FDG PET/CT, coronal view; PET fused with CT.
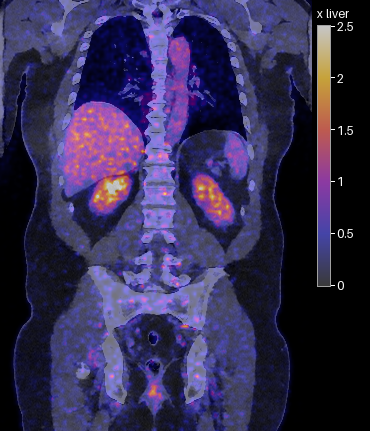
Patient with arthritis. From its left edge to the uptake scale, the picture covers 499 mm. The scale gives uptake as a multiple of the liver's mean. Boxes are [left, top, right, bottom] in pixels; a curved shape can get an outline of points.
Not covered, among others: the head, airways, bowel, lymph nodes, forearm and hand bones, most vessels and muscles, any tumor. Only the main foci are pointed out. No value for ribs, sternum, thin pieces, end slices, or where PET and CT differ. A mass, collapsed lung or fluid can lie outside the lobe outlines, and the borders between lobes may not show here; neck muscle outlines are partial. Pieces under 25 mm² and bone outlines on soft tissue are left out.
The plane lies in the back part of the trunk.
The right adrenal is at [135, 167, 137, 171]. The left kidney is at [192, 174, 235, 225], about 1.4 x liver. Right kidney, [89, 175, 130, 213], about 1.7 x liver. Liver [61, 100, 142, 195]: mean uptake on this slice 1.1 times the whole liver's mean. The lower lobe of the left lung is at [180, 60, 245, 140], about 0.2 x liver. Lower lobe of the right lung, outline 146,61 150,61 151,64 151,98 146,102 148,109 145,114 146,128 143,131 145,140 138,125 125,111 111,101 87,99 81,101 74,108 79,87 106,84 123,72 137,69, about 0.4 x liver. Middle lobe of the right lung: [80, 77, 113, 86]. Upper lobe of the left lung, [173, 15, 237, 94], about 0.2 x liver. Upper lobe of the right lung, [80, 15, 148, 76], about 0.3 x liver. Pancreas at [212, 166, 221, 174]. Spleen [224, 131, 247, 178]: about 0.8 x liver. The aorta is at [166, 37, 189, 144], about 0.9 x liver. Portal or splenic vein at [218, 160, 224, 165] and [207, 159, 211, 164]. The left paraspinal muscles are at [165, 0, 173, 3]. The right paraspinal muscles are at [141, 0, 147, 1]. Left gluteus maximus, [223, 321, 253, 430], about 0.2 x liver. The right gluteus maximus is at [53, 335, 86, 430] and [59, 314, 65, 326], about 0.2 x liver. The left gluteus medius is at [209, 280, 240, 358], about 0.2 x liver. Right gluteus medius [57, 275, 98, 359]: about 0.2 x liver. Left psoas muscle [174, 192, 196, 246]: about 0.2 x liver. The right psoas muscle is at [117, 191, 142, 254], about 0.3 x liver. Left pelvic bone, [184, 334, 207, 403], about 0.3 x liver. Left iliac bone outline 210,267 223,267 225,273 228,274 222,275 215,281 209,291 204,323 201,329 198,330 195,326 185,323 185,321 188,318 192,303 192,285 202,281 208,274: about 0.3 x liver. The right pelvic bone is at outline 91,265 102,267 108,279 118,282 115,301 118,316 122,323 114,326 111,334 117,342 121,355 120,383 125,390 125,398 122,403 112,398 105,390 105,357 101,344 107,336 107,327 104,319 103,297 87,271, about 0.3 x liver. Sacrum [116, 284, 191, 323]: about 0.4 x liver. Right femur: [76, 362, 88, 379]. Left scapula outline 236,0 247,0 246,5 251,19 258,21 261,25 261,28 257,33 252,33 252,30 250,29 249,15 245,6: about 0.2 x liver. Right scapula, outline 58,0 84,0 80,0 66,12 61,33 55,34 51,30 51,24 53,21 60,20 63,16 63,5, about 0.3 x liver. Vertebrae (parts of 17 levels), [132, 0, 154, 10] and [174, 0, 179, 3] and [159, 4, 169, 11] and [143, 11, 173, 29] and [149, 29, 167, 45] and [151, 46, 167, 59] and [152, 60, 165, 73] and [152, 75, 165, 86] and [151, 89, 164, 101] and [147, 104, 165, 115] and [147, 116, 164, 130] and [147, 132, 169, 146] and [145, 149, 169, 161] and [144, 166, 173, 180] and [141, 185, 174, 203] and [142, 207, 174, 226] and [141, 230, 156, 240] and [161, 230, 174, 240] and [135, 252, 151, 263] and [164, 254, 179, 264] and [164, 267, 189, 285] and [123, 269, 148, 284] and [147, 285, 160, 289], about 0.6 x liver. The right ribs are at [134, 14, 140, 19] and [94, 16, 107, 23] and [144, 29, 147, 35] and [84, 31, 91, 36] and [80, 44, 88, 50] and [77, 57, 84, 66] and [72, 74, 79, 84] and [68, 92, 75, 104] and [62, 115, 69, 129] and [58, 142, 62, 154] and [59, 176, 62, 185] and [69, 202, 72, 211]. Left ribs at [177, 10, 189, 18] and [200, 15, 218, 24] and [168, 26, 171, 34] and [221, 29, 229, 38] and [228, 42, 234, 50] and [230, 57, 237, 66] and [236, 74, 242, 85] and [239, 94, 246, 105] and [243, 116, 249, 133] and [247, 145, 252, 159] and [249, 181, 253, 190] and [240, 206, 243, 215].
On PET there is increased uptake at [198, 186, 203, 189] and [210, 195, 213, 199], in or next to the left kidney (highest among them: peak above the display maximum of 2.5 x liver). Increased uptake in or close to the right kidney lies at [95, 195, 98, 198], [105, 179, 125, 194] and [108, 197, 113, 201]; highest among them: peak above the display maximum of 2.5 x liver.